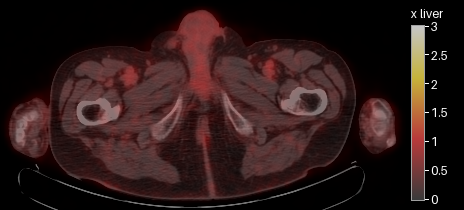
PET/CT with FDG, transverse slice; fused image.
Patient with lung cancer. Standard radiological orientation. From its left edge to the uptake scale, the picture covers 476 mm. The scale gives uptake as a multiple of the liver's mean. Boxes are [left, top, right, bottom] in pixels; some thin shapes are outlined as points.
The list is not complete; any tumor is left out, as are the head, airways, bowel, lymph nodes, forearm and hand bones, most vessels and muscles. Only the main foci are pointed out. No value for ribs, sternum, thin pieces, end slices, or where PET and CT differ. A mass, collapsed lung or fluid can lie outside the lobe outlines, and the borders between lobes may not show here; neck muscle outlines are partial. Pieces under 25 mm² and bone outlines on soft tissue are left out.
The slice passes through the pelvis.
Left gluteus maximus, [243, 131, 309, 175], mean uptake 0.3 times the liver's. Right gluteus maximus [90, 139, 176, 180]: mean uptake 0.3 times the liver's. The left iliopsoas is at [283, 81, 295, 91]. Right iliopsoas at [108, 93, 114, 98]. The left inferior pubic (ischiopubic) ramus and ischium are at outline 222,91 236,111 252,123 252,131 249,134 242,134 234,127 224,106, mean uptake 0.2 times the liver's. Right inferior pubic (ischiopubic) ramus and ischium, [151, 96, 181, 139], mean uptake 0.3 times the liver's. The left femur is at [282, 87, 327, 115], mean uptake 0.2 times the liver's. Right femur [76, 98, 118, 125]: mean uptake 0.2 times the liver's.